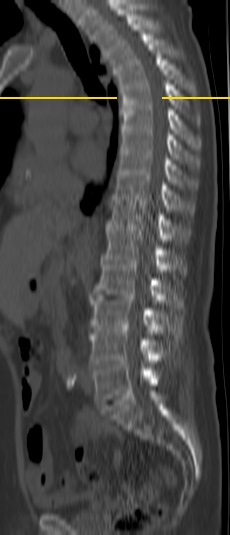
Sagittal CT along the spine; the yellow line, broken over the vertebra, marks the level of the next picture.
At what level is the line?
The line crosses the T7 vertebral body.
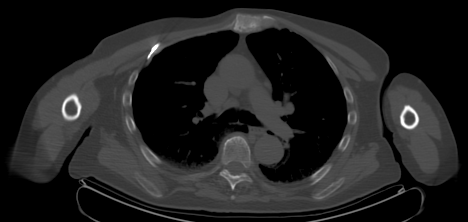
Transverse CT slice, bone window.
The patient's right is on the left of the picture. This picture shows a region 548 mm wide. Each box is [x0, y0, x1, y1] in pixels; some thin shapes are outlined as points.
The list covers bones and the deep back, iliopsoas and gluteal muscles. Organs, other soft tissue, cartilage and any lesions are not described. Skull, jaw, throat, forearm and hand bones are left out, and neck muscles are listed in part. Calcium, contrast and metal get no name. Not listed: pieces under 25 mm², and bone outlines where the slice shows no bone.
T7 at [222, 137, 250, 167] and [220, 171, 251, 188]. The left rib 3 is at [326, 56, 337, 73]. The left rib 4 is at [344, 88, 352, 102]. Left rib 5 at [348, 112, 356, 124]. The left rib 6 is at [339, 135, 349, 150]. The left rib 7 is at [310, 164, 330, 184]. Right rib 3: [147, 43, 158, 59]. Right rib 4 at [129, 71, 137, 85]. The right rib 5 is at [123, 93, 130, 106]. The right rib 6 is at [125, 117, 134, 132]. Right rib 7: [140, 146, 159, 166]. Sternum at [232, 14, 263, 31]. The left humerus is at [400, 105, 418, 129]. Right humerus: [61, 94, 81, 120]. Left scapula: [315, 178, 342, 198]. The right scapula is at [140, 177, 160, 195]. The left paraspinal muscles are at [238, 183, 260, 199]. The right paraspinal muscles are at [201, 179, 227, 195].